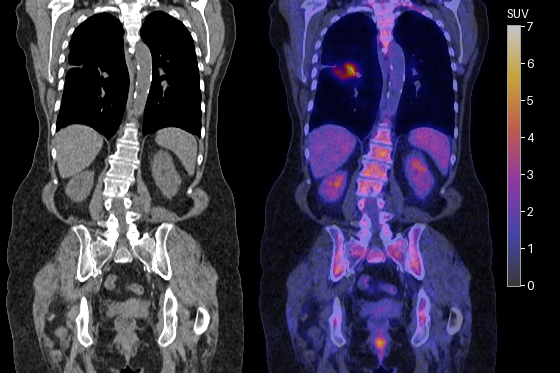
18F-FDG PET/CT, coronal reformat; CT on the left, PET fused with CT on the right.
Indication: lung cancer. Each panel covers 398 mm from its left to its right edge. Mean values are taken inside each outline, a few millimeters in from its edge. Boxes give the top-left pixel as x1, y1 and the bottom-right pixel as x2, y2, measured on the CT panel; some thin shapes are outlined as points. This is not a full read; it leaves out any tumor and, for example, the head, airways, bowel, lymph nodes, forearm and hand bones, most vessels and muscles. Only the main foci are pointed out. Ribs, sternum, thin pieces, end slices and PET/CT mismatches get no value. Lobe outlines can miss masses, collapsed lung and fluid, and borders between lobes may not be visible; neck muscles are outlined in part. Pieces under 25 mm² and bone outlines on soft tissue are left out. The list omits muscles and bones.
The plane lies in the back part of the trunk.
Outlined structures:
Left kidney: x1=152 y1=150 x2=180 y2=198; SUVmean 2.5, above the liver
Right kidney: x1=65 y1=171 x2=92 y2=201; SUVmean 2.7, above the liver
Liver: x1=56 y1=126 x2=102 y2=177; SUVmean 2.1
Left lower lobe: x1=143 y1=45 x2=200 y2=136; SUVmean 0.5, well below the liver
Right lower lobe: x1=56 y1=51 x2=127 y2=138; SUVmean 0.6, well below the liver
Left upper lobe: x1=140 y1=11 x2=193 y2=51; SUVmean 0.5, well below the liver
Right upper lobe: x1=68 y1=13 x2=122 y2=65; SUVmean 0.6, well below the liver
Spleen: x1=156 y1=127 x2=196 y2=173; SUVmean 2.5, above the liver
Aorta: x1=133 y1=43 x2=151 y2=115; SUVmean 1.5, below the liver
On PET there is increased uptake at x1=81 y1=182 x2=85 y2=186, in or next to the right kidney (peak SUV 4.6 in this picture).
A focus of increased uptake lies in the right lung field, in or next to the right lower lobe, at x1=81 y1=62 x2=103 y2=80; peak SUV 6.2 in this picture.
There is also increased uptake at x1=123 y1=339 x2=131 y2=346 (peak SUV 5.4 in this picture), outside the named organs.